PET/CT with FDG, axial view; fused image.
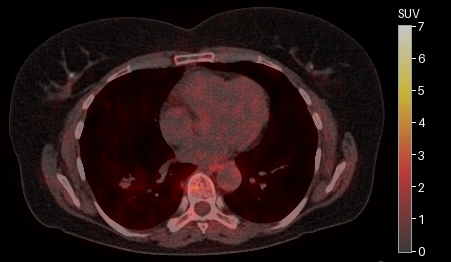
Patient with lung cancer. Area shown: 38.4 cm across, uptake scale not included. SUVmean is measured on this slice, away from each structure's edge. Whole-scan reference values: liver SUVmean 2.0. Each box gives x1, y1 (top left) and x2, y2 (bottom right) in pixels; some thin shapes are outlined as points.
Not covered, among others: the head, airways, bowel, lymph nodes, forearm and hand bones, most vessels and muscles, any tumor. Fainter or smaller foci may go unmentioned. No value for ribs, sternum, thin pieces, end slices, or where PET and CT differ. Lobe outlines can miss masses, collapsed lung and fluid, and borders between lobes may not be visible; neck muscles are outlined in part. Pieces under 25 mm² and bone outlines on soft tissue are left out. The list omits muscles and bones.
Chest.
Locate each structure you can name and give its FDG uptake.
The left lower lobe is at x1=225 y1=132 x2=316 y2=222, SUVmean 0.5, well below the liver. Right lower lobe x1=82 y1=140 x2=194 y2=229: SUVmean 0.6, well below the liver. Right middle lobe x1=80 y1=67 x2=182 y2=152: SUVmean 0.4, well below the liver. Left upper lobe outline 242,61 281,72 301,95 315,131 300,132 275,148 259,148 257,146 272,120 272,100 268,90 259,80 244,72 205,65: SUVmean 0.3, well below the liver. The myocardium is at outline 239,77 259,81 267,92 270,107 267,125 258,139 245,148 237,148 234,144 244,140 262,116 259,95 250,85 239,83 234,86 224,108 208,114 223,87, SUVmean 0.8, below the liver. Left atrium x1=180 y1=130 x2=233 y2=163: SUVmean 0.8, below the liver. The right atrium is at x1=157 y1=103 x2=193 y2=143, SUVmean 0.7, well below the liver. Left ventricle x1=206 y1=84 x2=261 y2=143: SUVmean 0.8, below the liver. Right ventricle x1=179 y1=72 x2=230 y2=116: SUVmean 0.9, below the liver. The aorta is at x1=217 y1=163 x2=241 y2=191, SUVmean 1.1, below the liver.